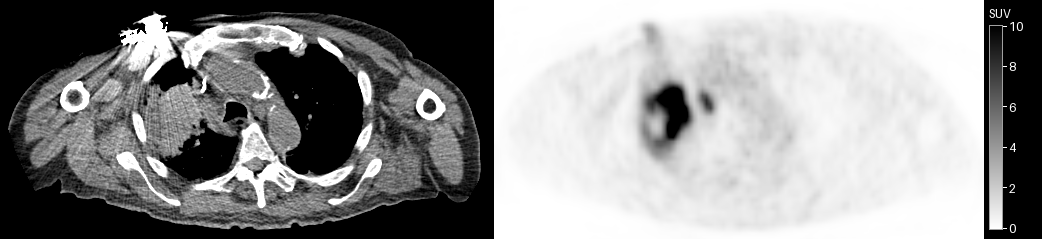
FDG PET/CT, axial view; left: CT; right: PET, darker meaning more uptake.
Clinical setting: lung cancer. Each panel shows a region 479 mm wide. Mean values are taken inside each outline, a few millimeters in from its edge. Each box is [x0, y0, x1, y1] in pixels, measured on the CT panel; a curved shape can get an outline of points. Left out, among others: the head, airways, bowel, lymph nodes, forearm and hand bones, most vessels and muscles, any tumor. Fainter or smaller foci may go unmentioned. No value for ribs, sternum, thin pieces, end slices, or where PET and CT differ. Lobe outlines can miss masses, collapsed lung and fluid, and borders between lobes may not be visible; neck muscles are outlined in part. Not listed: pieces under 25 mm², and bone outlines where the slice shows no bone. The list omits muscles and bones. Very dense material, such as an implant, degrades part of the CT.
Chest.
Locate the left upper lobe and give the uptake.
At [256, 46, 362, 145]; SUVmean about 0.6.
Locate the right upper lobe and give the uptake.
At [162, 114, 235, 179] and [153, 58, 192, 90]; SUVmean about 1.1.
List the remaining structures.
Left lower lobe: [287, 138, 355, 173]; SUVmean about 0.7
Aorta: [267, 95, 300, 150] and [218, 64, 266, 94]; SUVmean about 2.0
Increased uptake in the chest, right of the midline, next to the right upper lobe covers [145, 77, 200, 159] (peak over SUV 10, where the scale ends). There is a focus of increased uptake in the chest, right of the midline (peak SUV 8.2 in this picture), at [202, 87, 221, 115]. Focal uptake in the chest, right of the midline, at [152, 26, 161, 42]: peak SUV 3.6 in this picture.